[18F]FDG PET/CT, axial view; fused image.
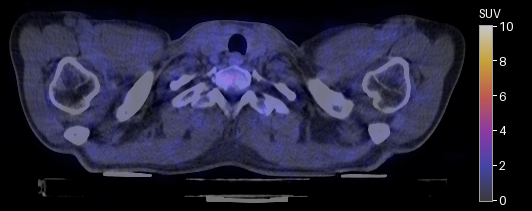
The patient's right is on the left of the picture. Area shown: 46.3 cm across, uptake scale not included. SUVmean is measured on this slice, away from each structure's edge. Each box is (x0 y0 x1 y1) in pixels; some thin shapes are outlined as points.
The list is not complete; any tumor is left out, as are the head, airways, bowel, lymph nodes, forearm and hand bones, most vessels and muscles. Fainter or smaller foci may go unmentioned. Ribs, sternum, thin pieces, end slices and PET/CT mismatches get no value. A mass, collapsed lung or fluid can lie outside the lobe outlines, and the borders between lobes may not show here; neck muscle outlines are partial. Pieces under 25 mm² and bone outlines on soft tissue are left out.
Lower neck and top of the chest.
Left thyroid lobe, (243 34 264 58), SUVmean about 1.2. The right thyroid lobe is at (216 32 234 50). Left deep back muscles, (236 111 266 141), SUVmean about 0.9. The right deep back muscles are at (192 108 223 138), SUVmean about 1.0. Left clavicle (307 79 361 117): SUVmean about 0.8. Right clavicle, (115 71 153 121), SUVmean about 0.5. The left humerus is at (363 57 410 113), SUVmean about 0.7. The right humerus is at (49 56 99 114), SUVmean about 0.6. Left scapula (369 122 389 143): SUVmean about 0.8. The right scapula is at (65 125 88 144), SUVmean about 0.7. Vertebrae (parts of two levels) (216 65 250 87) and (191 88 223 107) and (241 91 272 114) and (216 99 229 115) and (233 99 247 117): SUVmean about 2.1. The right ribs are at (170 76 191 88) and (173 82 207 105). Left ribs: (254 72 260 79) and (276 85 294 99) and (263 94 288 112).